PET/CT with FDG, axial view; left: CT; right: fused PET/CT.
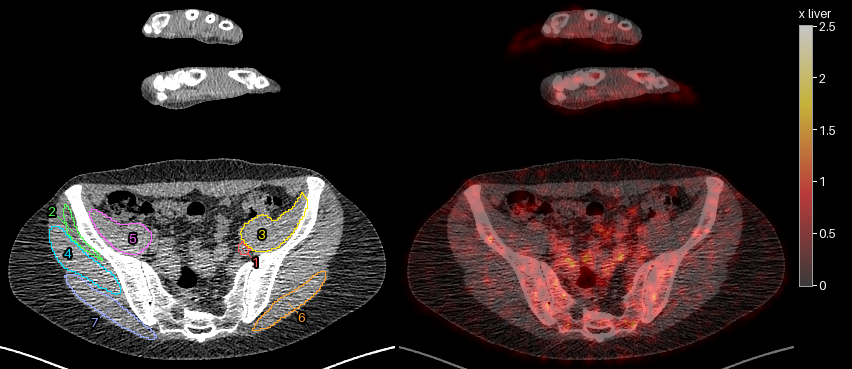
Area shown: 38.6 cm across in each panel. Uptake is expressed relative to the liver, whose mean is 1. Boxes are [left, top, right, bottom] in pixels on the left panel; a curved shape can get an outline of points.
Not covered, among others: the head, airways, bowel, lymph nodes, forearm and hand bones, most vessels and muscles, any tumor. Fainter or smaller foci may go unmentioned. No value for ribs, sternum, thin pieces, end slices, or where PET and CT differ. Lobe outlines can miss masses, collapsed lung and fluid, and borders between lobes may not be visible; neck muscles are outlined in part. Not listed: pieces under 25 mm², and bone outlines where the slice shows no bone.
The slice passes through the pelvis.
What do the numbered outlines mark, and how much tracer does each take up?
1: left iliac vein
2: right gluteus minimus
3: left iliopsoas, mean uptake 0.2 times the liver's
4: right gluteus medius, mean uptake 0.2 times the liver's
5: right iliopsoas, mean uptake 0.2 times the liver's
6: left gluteus maximus, mean uptake 0.2 times the liver's
7: right gluteus maximus, mean uptake 0.2 times the liver's
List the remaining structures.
Right iliac artery: [151, 234, 157, 242]
Right iliac vein: [151, 243, 159, 250]
Left gluteus medius: outline 329,201 333,201 340,212 340,234 333,254 298,277 285,290 275,291 280,272 289,257 320,227; mean uptake 0.2 times the liver's
Left ilium: outline 308,177 324,181 313,225 280,261 265,307 246,322 246,289 254,267 252,261 264,252 279,248 294,233 308,208; mean uptake 0.7 times the liver's
Right ilium: outline 74,184 80,184 80,199 97,234 121,254 140,261 150,292 150,324 144,324 132,310 112,264 81,236 66,194; mean uptake 0.6 times the liver's
Sacrum: outline 246,263 250,263 251,268 243,291 245,316 233,331 218,331 214,336 198,340 180,331 163,333 158,323 152,322 151,289 144,274 144,264 153,269 160,287 173,298 174,302 168,306 170,316 182,320 184,311 222,317 228,311 224,297 234,288 238,269; mean uptake 0.7 times the liver's